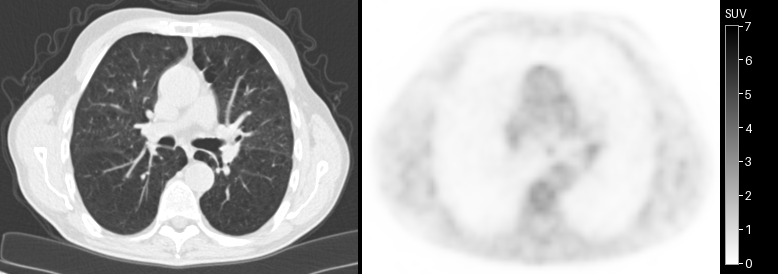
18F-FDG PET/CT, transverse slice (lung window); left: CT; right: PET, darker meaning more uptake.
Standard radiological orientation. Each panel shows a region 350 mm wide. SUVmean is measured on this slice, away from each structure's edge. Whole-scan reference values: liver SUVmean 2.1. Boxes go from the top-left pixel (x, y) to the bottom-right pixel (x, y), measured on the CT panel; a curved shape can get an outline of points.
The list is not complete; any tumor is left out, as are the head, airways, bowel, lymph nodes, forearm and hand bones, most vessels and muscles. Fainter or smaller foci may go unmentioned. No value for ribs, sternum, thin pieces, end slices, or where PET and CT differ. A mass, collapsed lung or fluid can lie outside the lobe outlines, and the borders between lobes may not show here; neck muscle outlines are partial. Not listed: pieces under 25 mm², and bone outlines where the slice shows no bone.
The slice passes through the chest.
Left lower lobe, (194, 149) to (291, 234), SUVmean about 0.3, well below the liver. The right lower lobe is at (72, 146) to (187, 234), SUVmean about 0.3, well below the liver. Left upper lobe, (192, 35) to (293, 156), SUVmean about 0.3, well below the liver. Right upper lobe (69, 32) to (187, 162): SUVmean about 0.3, well below the liver. The aorta is at (160, 64) to (199, 103) and (185, 161) to (213, 193), SUVmean about 1.6, below the liver. Pulmonary artery (152, 94) to (216, 134) and (225, 147) to (236, 160): SUVmean about 1.6, below the liver. The left deep back muscles are at (185, 237) to (214, 253), SUVmean about 1.0. The right deep back muscles are at (148, 237) to (173, 253), SUVmean about 1.1. The left scapula is at outline (321, 161) (326, 162) (327, 169) (319, 177) (315, 192) (297, 214) (287, 218) (287, 214) (297, 210) (314, 190) (316, 169). The right scapula is at outline (35, 147) (45, 148) (45, 167) (48, 181) (58, 192) (68, 198) (70, 208) (66, 205) (64, 198) (47, 184) (43, 165) (34, 151). The sternum is at (167, 23) to (201, 35). Vertebrae (parts of two levels) (160, 181) to (198, 219) and (186, 226) to (196, 230) and (160, 229) to (198, 250): SUVmean about 2.1. Right ribs: (82, 51) to (105, 90) and (63, 112) to (71, 131) and (62, 140) to (68, 162) and (66, 175) to (74, 199) and (83, 215) to (102, 236) and (146, 217) to (160, 236). Left ribs at (251, 41) to (278, 74) and (291, 101) to (299, 126) and (294, 140) to (301, 159) and (289, 172) to (298, 190) and (271, 203) to (288, 231) and (197, 217) to (247, 244).